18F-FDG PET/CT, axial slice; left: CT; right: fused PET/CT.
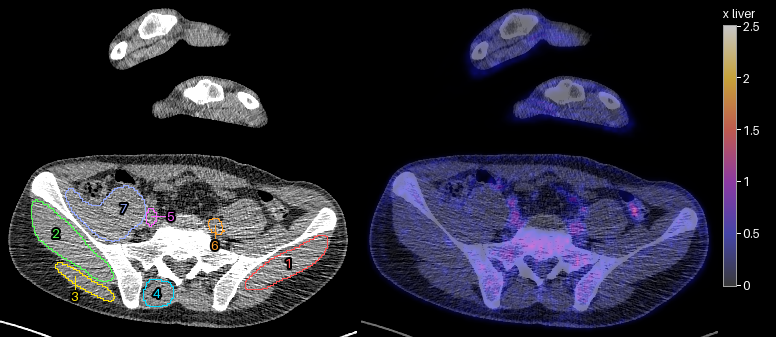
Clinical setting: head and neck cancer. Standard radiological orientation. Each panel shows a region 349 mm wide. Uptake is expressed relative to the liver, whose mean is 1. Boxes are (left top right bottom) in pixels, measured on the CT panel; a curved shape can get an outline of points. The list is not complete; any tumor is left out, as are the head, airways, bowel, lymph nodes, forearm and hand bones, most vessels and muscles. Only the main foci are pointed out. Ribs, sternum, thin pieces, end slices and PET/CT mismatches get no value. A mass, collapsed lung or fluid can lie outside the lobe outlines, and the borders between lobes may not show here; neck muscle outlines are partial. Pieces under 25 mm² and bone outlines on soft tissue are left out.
Pelvic level.
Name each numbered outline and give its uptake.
1: left gluteus medius, mean uptake 0.2 times the liver's
2: right gluteus medius, mean uptake 0.2 times the liver's
3: right gluteus maximus, mean uptake 0.2 times the liver's
4: right deep back muscles, mean uptake 0.2 times the liver's
5: right iliac vein
6: left iliac vein
7: right iliopsoas, mean uptake 0.2 times the liver's
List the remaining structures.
Right iliac artery: (146 196 156 206)
Left deep back muscles: (182 278 210 309); mean uptake 0.3 times the liver's
Left gluteus maximus: (237 290 270 306)
Left iliopsoas: (220 201 312 252); mean uptake 0.2 times the liver's
Left ilium: outline 323,207 335,214 332,229 278,250 241,279 225,309 220,311 213,307 218,280 242,255 257,258 295,239; mean uptake 0.5 times the liver's
Right ilium: outline 41,172 50,172 55,177 68,209 93,235 107,244 120,245 130,265 141,276 137,306 130,308 125,305 117,277 106,256 64,214 32,193 32,182; mean uptake 0.5 times the liver's
Sacrum: (122 225 238 285); mean uptake 0.7 times the liver's